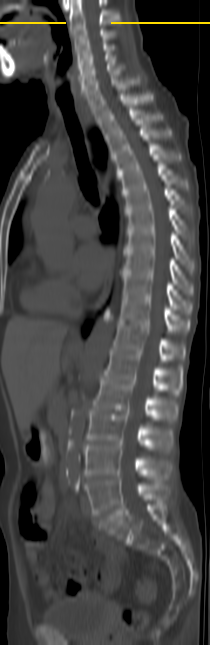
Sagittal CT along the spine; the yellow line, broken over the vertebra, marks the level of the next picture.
The line crosses the C2 vertebral body.
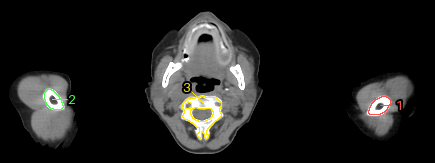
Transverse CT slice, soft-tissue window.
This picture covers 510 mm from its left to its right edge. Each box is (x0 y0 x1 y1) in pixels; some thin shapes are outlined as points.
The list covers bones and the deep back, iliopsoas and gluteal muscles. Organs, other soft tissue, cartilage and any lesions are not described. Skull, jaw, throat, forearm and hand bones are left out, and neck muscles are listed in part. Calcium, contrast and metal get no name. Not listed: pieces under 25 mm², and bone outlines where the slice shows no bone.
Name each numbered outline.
1: left humerus
2: right humerus
3: C2